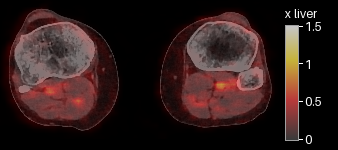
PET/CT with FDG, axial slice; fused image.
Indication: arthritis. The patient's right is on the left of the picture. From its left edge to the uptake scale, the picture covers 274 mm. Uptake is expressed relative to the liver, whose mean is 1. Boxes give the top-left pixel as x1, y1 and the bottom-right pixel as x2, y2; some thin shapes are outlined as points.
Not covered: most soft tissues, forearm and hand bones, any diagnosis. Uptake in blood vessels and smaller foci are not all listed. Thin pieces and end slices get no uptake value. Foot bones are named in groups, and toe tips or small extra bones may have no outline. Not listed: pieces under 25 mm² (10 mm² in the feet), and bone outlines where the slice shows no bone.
Knee region.
Left fibula x1=238 y1=66 x2=263 y2=89: mean uptake 0.1 times the liver's. The right fibula is at x1=18 y1=83 x2=33 y2=91. Left tibia, x1=187 y1=21 x2=257 y2=74, mean uptake 0.1 times the liver's. The right tibia is at x1=15 y1=21 x2=94 y2=85, mean uptake 0.1 times the liver's.